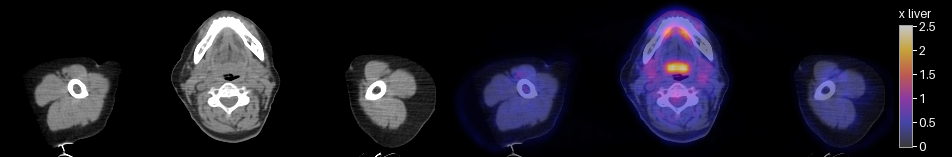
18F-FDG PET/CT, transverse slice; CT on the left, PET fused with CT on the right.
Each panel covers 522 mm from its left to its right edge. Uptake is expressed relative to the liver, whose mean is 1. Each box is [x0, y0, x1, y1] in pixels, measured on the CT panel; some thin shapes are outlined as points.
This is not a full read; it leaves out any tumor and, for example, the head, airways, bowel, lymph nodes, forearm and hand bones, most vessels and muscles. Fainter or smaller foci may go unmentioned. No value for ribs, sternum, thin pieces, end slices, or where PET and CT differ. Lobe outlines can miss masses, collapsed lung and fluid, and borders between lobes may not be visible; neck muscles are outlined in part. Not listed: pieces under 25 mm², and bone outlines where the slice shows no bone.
Level of the middle cervical spine.
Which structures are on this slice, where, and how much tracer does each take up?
[{"structure": "left humerus", "location": "[366, 81, 386, 99]", "uptake": "mean uptake 0.4 times the liver's"}, {"structure": "right humerus", "location": "[68, 79, 86, 97]", "uptake": "mean uptake 0.6 times the liver's"}, {"structure": "cervical vertebra", "location": "[208, 83, 248, 114]"}]
A focus of increased uptake lies at the level of the middle of the neck, near the midline, in front of the spine, at [217, 62, 239, 73]; peak uptake 2.4 times the liver's mean. There is a focus of increased uptake at the level of the middle of the neck, over 4 cm in front of the spine, near the midline (peak uptake 1.8 times the liver's mean), at [230, 29, 240, 38]. There is a focus of increased uptake at the level of the middle of the neck, over 4 cm in front of the spine (peak uptake 1.7 times the liver's mean), at [216, 28, 222, 35].